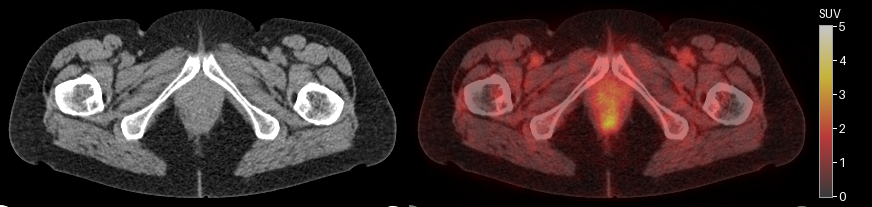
[18F]FDG PET/CT, axial view; left: CT; right: fused PET/CT.
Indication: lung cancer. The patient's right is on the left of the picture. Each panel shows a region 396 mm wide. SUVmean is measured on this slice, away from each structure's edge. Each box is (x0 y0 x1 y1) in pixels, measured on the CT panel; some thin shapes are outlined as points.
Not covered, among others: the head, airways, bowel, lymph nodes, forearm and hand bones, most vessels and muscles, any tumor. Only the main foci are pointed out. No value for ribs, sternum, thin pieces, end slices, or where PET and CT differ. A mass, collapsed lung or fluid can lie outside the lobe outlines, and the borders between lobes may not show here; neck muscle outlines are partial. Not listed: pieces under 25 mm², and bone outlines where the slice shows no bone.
Pelvic level.
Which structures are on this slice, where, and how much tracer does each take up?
Left gluteus maximus (239 124 351 175): SUVmean 0.8. Right gluteus maximus (50 115 163 174): SUVmean 0.7. Left iliopsoas, (290 66 309 85), SUVmean 1.0. Right iliopsoas, (93 64 110 81), SUVmean 1.1. Left ischium and pubic bone, outline 208,55 214,56 223,74 252,106 277,121 278,131 274,138 258,137 252,119 236,99 205,74 202,62, SUVmean 1.3. Right ischium and pubic bone, outline 188,56 198,56 197,72 154,110 141,137 125,137 122,119 152,104 178,77, SUVmean 1.2. Left femur, (294 82 344 124), SUVmean 0.8. Right femur (54 74 103 115): SUVmean 0.8.